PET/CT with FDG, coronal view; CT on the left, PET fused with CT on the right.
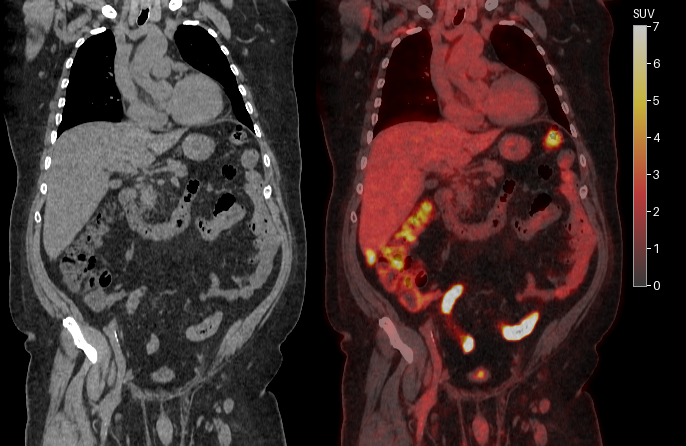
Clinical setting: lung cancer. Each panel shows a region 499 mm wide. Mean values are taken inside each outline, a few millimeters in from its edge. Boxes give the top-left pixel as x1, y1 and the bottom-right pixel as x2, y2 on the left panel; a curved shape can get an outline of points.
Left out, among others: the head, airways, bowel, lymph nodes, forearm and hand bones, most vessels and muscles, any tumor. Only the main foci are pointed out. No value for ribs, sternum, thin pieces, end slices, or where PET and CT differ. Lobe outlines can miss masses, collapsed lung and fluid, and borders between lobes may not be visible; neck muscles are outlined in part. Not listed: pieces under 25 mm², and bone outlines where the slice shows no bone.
The plane lies in the middle of the trunk.
Outlined structures:
- Urinary bladder: x1=152 y1=369 x2=172 y2=382; peak SUV 4.9 in this picture
- Gallbladder: x1=110 y1=184 x2=117 y2=188
- Liver: x1=43 y1=121 x2=184 y2=258; SUVmean 2.2 away from the focus
- Right lower lobe: outline 80,115 114,115 120,118 119,120 80,121 65,128 57,135 62,119 79,117; SUVmean 0.9
- Right middle lobe: x1=63 y1=86 x2=121 y2=118; SUVmean 0.6
- Left upper lobe: outline 179,26 199,26 215,40 234,75 237,90 241,96 243,106 248,112 252,127 249,128 246,123 238,120 233,111 232,101 223,84 218,79 186,62 183,58 174,37 175,31; SUVmean 0.5
- Right upper lobe: x1=66 y1=30 x2=115 y2=93; SUVmean 0.5
- Pancreas: x1=140 y1=185 x2=154 y2=209 and x1=166 y1=159 x2=187 y2=176; SUVmean 1.4
- Stomach: x1=182 y1=133 x2=215 y2=160; SUVmean 1.6
- Left thyroid lobe: x1=149 y1=2 x2=160 y2=22; SUVmean 1.8
- Right thyroid lobe: x1=129 y1=0 x2=137 y2=25; SUVmean 1.7
- Myocardium: outline 188,73 203,73 213,80 220,89 223,103 220,114 205,125 186,127 175,123 169,116 171,114 180,119 199,119 209,114 214,107 213,93 210,87 201,79 189,79 182,85 174,86 176,80; SUVmean 1.0
- Right atrium: x1=126 y1=94 x2=160 y2=125; SUVmean 1.9
- Left ventricle: x1=165 y1=80 x2=213 y2=118; SUVmean 1.7
- Aorta: x1=133 y1=35 x2=166 y2=95; SUVmean 1.9
- Right iliac artery: x1=107 y1=320 x2=120 y2=363; SUVmean 1.4
- Right external iliac or femoral vein: x1=112 y1=357 x2=125 y2=400; SUVmean 1.7
- Inferior vena cava: x1=138 y1=124 x2=147 y2=130
- Portal and splenic vein: x1=106 y1=163 x2=138 y2=174 and x1=171 y1=177 x2=176 y2=183; SUVmean 1.4
- Pulmonary artery: x1=151 y1=58 x2=171 y2=76; SUVmean 1.8
- Right gluteus minimus: x1=66 y1=338 x2=73 y2=351
- Right iliopsoas: x1=82 y1=325 x2=112 y2=400; SUVmean 0.6
- Right ilium: outline 67,317 72,318 84,342 93,348 95,352 95,361 93,363 83,350 75,344 70,332 64,326 63,320; SUVmean 1.1
- Left clavicle: x1=169 y1=0 x2=181 y2=9; SUVmean 0.5
- Right clavicle: x1=102 y1=5 x2=115 y2=18; SUVmean 0.6
- Right ribs: x1=91 y1=28 x2=104 y2=34 and x1=76 y1=38 x2=82 y2=46 and x1=66 y1=59 x2=72 y2=67 and x1=61 y1=79 x2=67 y2=88 and x1=58 y1=98 x2=64 y2=107 and x1=55 y1=114 x2=61 y2=125 and x1=51 y1=131 x2=55 y2=142 and x1=45 y1=157 x2=48 y2=169 and x1=40 y1=184 x2=45 y2=193 and x1=35 y1=212 x2=39 y2=221
- Left ribs: x1=183 y1=21 x2=197 y2=25 and x1=208 y1=30 x2=215 y2=37 and x1=221 y1=45 x2=228 y2=55 and x1=230 y1=65 x2=237 y2=74 and x1=238 y1=86 x2=245 y2=95 and x1=246 y1=103 x2=251 y2=113 and x1=254 y1=126 x2=259 y2=137 and x1=264 y1=156 x2=268 y2=167 and x1=264 y1=185 x2=270 y2=197
Increased uptake in or close to the urinary bladder lies at x1=162 y1=371 x2=165 y2=377; peak SUV 4.9 in this picture.
Focal uptake at the edge of the liver, at x1=50 y1=250 x2=59 y2=263: peak above SUV 7, the top of the scale. Focal uptake in the lower chest or upper abdomen, left of the midline, at x1=230 y1=131 x2=243 y2=146: peak SUV 6.8 in this picture.
There is increased uptake outside the named organs at x1=186 y1=313 x2=221 y2=338, x1=126 y1=285 x2=145 y2=312, x1=147 y1=336 x2=156 y2=351 and x1=73 y1=257 x2=86 y2=268 (brightest of these: peak above SUV 7, the top of the scale). Uptake is also increased at x1=93 y1=203 x2=114 y2=225 and x1=80 y1=226 x2=98 y2=240 (brightest of these: peak SUV 6.0 in this picture).